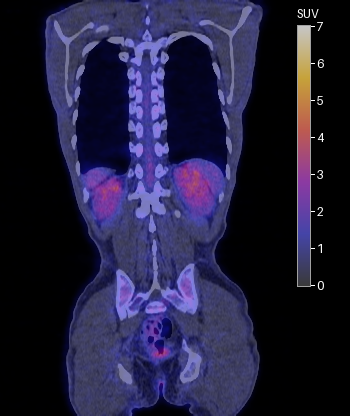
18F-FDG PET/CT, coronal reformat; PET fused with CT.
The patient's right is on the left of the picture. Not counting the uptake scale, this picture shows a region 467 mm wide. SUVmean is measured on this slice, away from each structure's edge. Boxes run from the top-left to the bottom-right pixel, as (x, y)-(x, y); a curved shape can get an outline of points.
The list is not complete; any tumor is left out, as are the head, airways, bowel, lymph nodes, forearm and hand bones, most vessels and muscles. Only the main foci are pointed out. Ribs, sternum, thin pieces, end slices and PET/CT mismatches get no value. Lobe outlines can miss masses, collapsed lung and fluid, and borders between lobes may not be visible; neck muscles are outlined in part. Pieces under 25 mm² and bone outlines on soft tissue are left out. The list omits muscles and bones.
The plane lies in the back part of the trunk.
Left kidney, (180, 180)-(210, 211), SUVmean 3.0. Right kidney, (93, 191)-(106, 213), SUVmean 2.4. Liver (87, 167)-(109, 186): SUVmean 2.0. The left lower lobe is at (164, 39)-(226, 171), SUVmean 0.4. The right lower lobe is at (76, 56)-(128, 173), SUVmean 0.5. Left upper lobe: (182, 37)-(206, 50). Right upper lobe (85, 43)-(117, 68): SUVmean 0.4. The spleen is at (187, 159)-(221, 194), SUVmean 1.9.